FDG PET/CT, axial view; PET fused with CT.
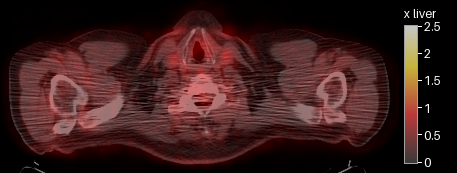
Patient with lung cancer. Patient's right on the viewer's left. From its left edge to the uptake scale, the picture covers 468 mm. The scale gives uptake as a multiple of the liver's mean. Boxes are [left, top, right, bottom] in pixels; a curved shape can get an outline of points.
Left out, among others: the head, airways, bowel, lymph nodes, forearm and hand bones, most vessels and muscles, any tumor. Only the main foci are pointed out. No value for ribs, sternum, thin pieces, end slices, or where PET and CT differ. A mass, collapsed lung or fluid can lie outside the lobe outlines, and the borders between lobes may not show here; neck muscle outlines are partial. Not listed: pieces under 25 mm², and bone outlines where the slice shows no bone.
The slice passes through the lower neck.
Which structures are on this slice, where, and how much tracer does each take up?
Anatomy and uptake:
Left paraspinal muscles (part): [211, 108, 231, 133]; about 0.3 x liver
Right paraspinal muscles (part): [174, 113, 198, 135]; about 0.4 x liver
Left clavicle: [293, 104, 321, 122]
Right clavicle: [78, 95, 121, 126]; about 0.4 x liver
Left humerus: [317, 71, 346, 109]; about 0.4 x liver
Right humerus: [49, 74, 86, 116]; about 0.4 x liver
Left scapula: [321, 108, 345, 122]
Right scapula: [54, 111, 79, 133]; about 0.3 x liver
Vertebrae (parts of three levels): [197, 74, 207, 78] and outline 196,77 232,88 226,91 219,86 217,91 224,95 221,98 223,101 210,108 217,95 215,93 186,93 and [170, 90, 189, 99] and [168, 99, 199, 113]; about 0.6 x liver